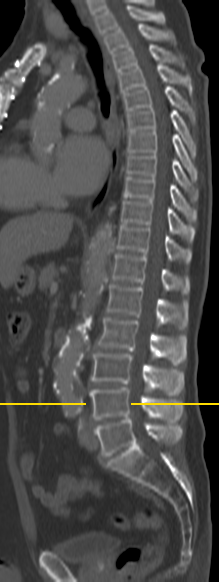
Sagittal CT along the spine; the yellow line, broken over the vertebra, marks the level of the next picture.
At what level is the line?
The slice is at L4.
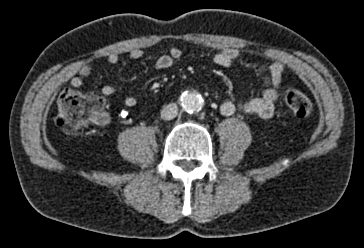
Transverse CT slice, soft-tissue window.
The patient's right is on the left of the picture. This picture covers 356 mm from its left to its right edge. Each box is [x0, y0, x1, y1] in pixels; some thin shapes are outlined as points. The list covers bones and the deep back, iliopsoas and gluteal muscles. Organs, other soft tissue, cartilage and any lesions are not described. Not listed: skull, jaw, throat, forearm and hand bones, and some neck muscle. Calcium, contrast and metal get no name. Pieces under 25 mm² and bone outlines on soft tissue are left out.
L4: [158, 124, 217, 215]. The left iliac bone is at [281, 159, 288, 164]. Left paraspinal muscles: [194, 178, 250, 220]. Right paraspinal muscles at [124, 178, 182, 220]. Left psoas muscle at [218, 119, 248, 164]. Right psoas muscle: [120, 127, 157, 164].